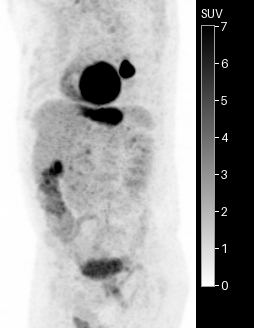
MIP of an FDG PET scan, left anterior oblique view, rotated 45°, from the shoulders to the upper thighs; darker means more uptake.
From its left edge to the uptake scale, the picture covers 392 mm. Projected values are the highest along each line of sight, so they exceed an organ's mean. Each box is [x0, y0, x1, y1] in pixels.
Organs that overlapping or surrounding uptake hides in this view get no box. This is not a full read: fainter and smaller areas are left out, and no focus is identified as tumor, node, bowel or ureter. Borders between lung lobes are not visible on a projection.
| Structure | Location | Uptake |
|---|---|---|
| heart | [54, 51, 123, 108] | peak above the display maximum of SUV 7 |
| liver | [25, 98, 102, 187] | around SUV 2.2 as projected |
| stomach with its contents | [60, 99, 127, 142] | peak above the display maximum of SUV 7 |
| spleen | [120, 102, 156, 132] | around SUV 2.0 as projected |
| left kidney | [118, 126, 156, 195] | SUV up to 4.0 here |
| right kidney | [59, 132, 98, 198] | SUV up to 4.3 here |
| bladder | [77, 255, 126, 286] | SUV up to 6.3 here |
Focal uptake in the chest, left of the midline, at [117, 55, 136, 81]: peak above the display maximum of SUV 7.
Further areas of uptake project over the abdomen or pelvis at [41, 159, 64, 185], [39, 183, 60, 198], [111, 288, 119, 294] and [60, 206, 66, 213]; brightest of these: peak above the display maximum of SUV 7.